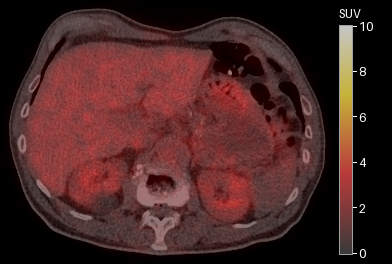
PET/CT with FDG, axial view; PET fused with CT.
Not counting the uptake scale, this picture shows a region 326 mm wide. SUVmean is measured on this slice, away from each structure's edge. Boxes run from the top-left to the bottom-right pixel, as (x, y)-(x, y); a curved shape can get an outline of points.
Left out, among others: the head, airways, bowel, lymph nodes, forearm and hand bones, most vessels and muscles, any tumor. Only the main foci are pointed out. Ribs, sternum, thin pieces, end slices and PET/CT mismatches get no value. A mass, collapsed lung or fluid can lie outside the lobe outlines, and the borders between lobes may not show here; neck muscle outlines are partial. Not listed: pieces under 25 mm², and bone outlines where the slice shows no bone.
Abdomen.
Left adrenal gland at (194, 149)-(201, 164). The left kidney is at (199, 171)-(249, 219), SUVmean about 2.5, similar to the liver. Right kidney (68, 160)-(127, 204): SUVmean about 2.6, similar to the liver. Liver, (28, 41)-(212, 194), SUVmean about 2.3. Left lower lobe at (282, 83)-(301, 114). Pancreas: (193, 114)-(204, 127). Spleen: (248, 152)-(295, 216). The stomach is at (197, 75)-(272, 165), SUVmean about 2.0, similar to the liver. Aorta (156, 135)-(185, 162): SUVmean about 1.9, below the liver. Inferior vena cava, (128, 132)-(153, 147), SUVmean about 2.2, similar to the liver. Portal and splenic vein: (113, 111)-(147, 122). The left deep back muscles are at (170, 218)-(229, 247), SUVmean about 0.8. Right deep back muscles (93, 220)-(152, 245): SUVmean about 0.7. Left psoas: (191, 192)-(196, 207). The right psoas is at (123, 183)-(132, 205). The vertebrae (parts of two levels) are at (139, 189)-(187, 205) and (140, 211)-(149, 227) and (174, 212)-(179, 222) and (148, 215)-(173, 248). The right ribs are at (29, 75)-(39, 91) and (20, 103)-(28, 116) and (19, 135)-(25, 151) and (36, 180)-(48, 196) and (71, 211)-(90, 219). The left ribs are at (300, 97)-(310, 113) and (305, 126)-(312, 137) and (303, 149)-(309, 162) and (287, 188)-(298, 204) and (236, 222)-(255, 227).